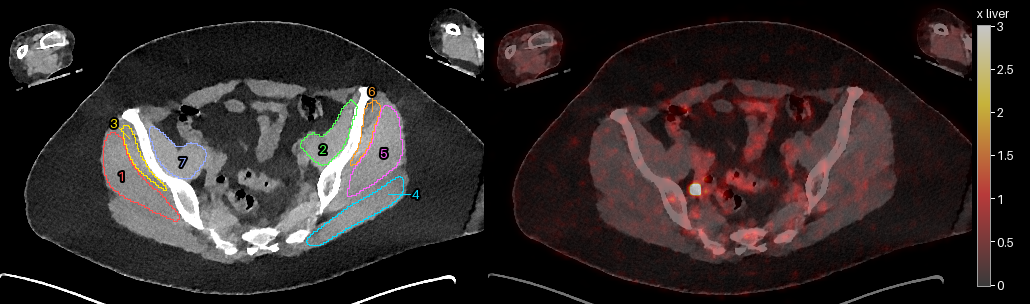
PET/CT with FDG, transverse slice; CT on the left, PET fused with CT on the right.
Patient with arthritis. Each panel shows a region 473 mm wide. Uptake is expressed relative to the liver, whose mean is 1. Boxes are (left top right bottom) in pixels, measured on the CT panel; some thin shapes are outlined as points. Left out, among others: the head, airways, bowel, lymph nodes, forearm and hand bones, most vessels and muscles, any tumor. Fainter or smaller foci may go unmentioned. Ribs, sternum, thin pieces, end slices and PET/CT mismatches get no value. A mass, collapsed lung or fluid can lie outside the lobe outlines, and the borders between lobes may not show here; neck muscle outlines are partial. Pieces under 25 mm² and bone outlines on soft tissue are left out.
The slice passes through the pelvis.
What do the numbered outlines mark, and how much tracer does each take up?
1: right gluteus medius, mean uptake 0.2 times the liver's
2: left iliopsoas, mean uptake 0.2 times the liver's
3: right gluteus minimus, mean uptake 0.1 times the liver's
4: left gluteus maximus, mean uptake 0.2 times the liver's
5: left gluteus medius, mean uptake 0.2 times the liver's
6: left gluteus minimus, mean uptake 0.2 times the liver's
7: right iliopsoas, mean uptake 0.2 times the liver's
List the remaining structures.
Right iliac artery: (204 148 212 159)
Left iliac vein: (298 151 308 165)
Right iliac vein: (206 160 214 170)
Right gluteus maximus: outline 110,197 125,200 161,222 208,240 223,254 222,258 207,258 124,224 110,210; mean uptake 0.2 times the liver's
Left ilium: outline 362,87 372,87 375,92 365,102 362,111 358,146 342,167 338,192 326,206 320,207 317,190 320,174 339,157 350,140; mean uptake 0.3 times the liver's
Right ilium: outline 128,108 137,108 150,150 158,164 173,178 192,188 197,199 198,218 203,225 201,229 184,220 170,188 148,166 135,127 122,117; mean uptake 0.4 times the liver's
Sacrum: (244 230 278 253) and (211 231 236 253) and (287 230 307 243); mean uptake 0.5 times the liver's
Further areas of uptake in the abdomen or pelvis: (202 184 212 194); peak above 3 times the liver's mean, the top of the scale.